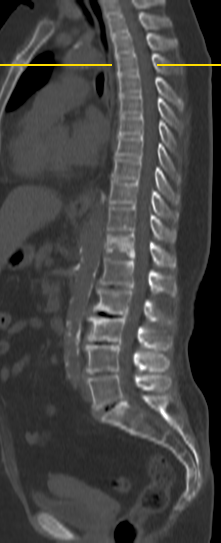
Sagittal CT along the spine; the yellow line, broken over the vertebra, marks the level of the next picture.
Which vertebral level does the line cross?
The line crosses the T4 vertebral body.
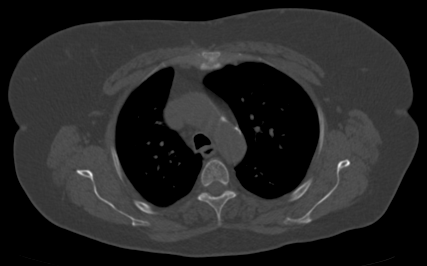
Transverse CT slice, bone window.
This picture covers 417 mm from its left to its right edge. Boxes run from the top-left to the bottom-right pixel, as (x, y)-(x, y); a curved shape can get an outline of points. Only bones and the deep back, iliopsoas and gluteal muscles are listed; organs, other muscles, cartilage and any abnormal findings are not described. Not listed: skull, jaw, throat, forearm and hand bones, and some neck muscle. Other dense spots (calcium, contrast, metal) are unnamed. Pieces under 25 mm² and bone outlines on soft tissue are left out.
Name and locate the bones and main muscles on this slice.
| Structure | Location |
|---|---|
| T4 | (200, 160)-(228, 186) and outline (225, 192) (234, 192) (236, 195) (229, 198) (222, 206) (218, 220) (214, 207) (198, 200) (197, 196) (202, 193) (219, 196) |
| left rib 2 | (259, 58)-(273, 66) |
| left rib 3 | (318, 107)-(323, 152) |
| left rib 4 | (290, 179)-(310, 200) |
| right rib 2 | (145, 64)-(164, 78) |
| right rib 3 | (111, 148)-(123, 181) |
| right rib 4 | (134, 201)-(153, 214) |
| sternum | (198, 51)-(222, 69) |
| left scapula | outline (344, 159) (347, 159) (349, 164) (339, 171) (336, 187) (312, 210) (310, 220) (307, 222) (287, 221) (286, 218) (297, 219) (303, 216) (333, 188) (337, 181) (337, 164) |
| right scapula | outline (80, 169) (87, 169) (92, 173) (96, 191) (102, 198) (118, 210) (147, 222) (132, 224) (127, 216) (100, 199) (94, 191) (91, 180) (77, 172) |
| left paraspinal muscles | (224, 201)-(252, 220) |
| right paraspinal muscles | (182, 204)-(213, 223) |